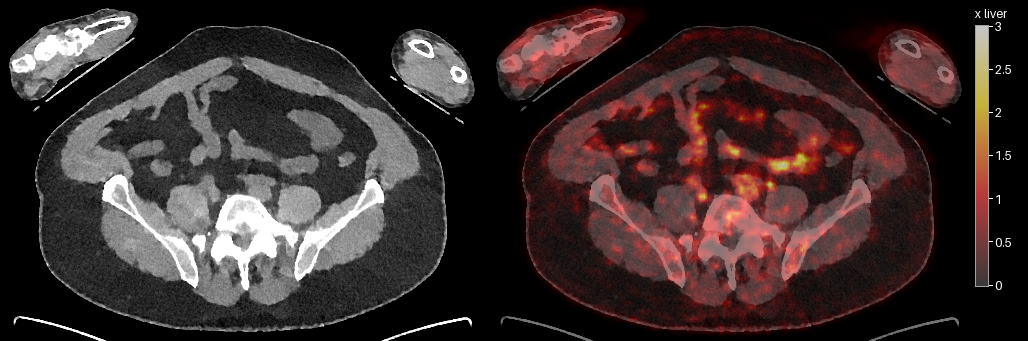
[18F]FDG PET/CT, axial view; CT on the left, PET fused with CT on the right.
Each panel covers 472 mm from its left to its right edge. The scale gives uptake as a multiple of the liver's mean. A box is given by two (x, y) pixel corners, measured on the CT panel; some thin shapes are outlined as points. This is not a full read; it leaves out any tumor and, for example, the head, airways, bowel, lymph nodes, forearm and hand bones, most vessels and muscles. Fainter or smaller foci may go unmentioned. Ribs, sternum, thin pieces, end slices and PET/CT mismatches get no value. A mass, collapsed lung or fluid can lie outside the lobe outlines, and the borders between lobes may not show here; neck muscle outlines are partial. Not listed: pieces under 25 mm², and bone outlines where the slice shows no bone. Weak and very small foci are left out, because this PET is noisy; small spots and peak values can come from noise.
Pelvic level.
On this slice:
Left iliac artery: (246, 174)-(276, 187)
Right iliac artery: (200, 175)-(213, 187)
Left iliac vein: (248, 183)-(271, 202); mean uptake 1.3 times the liver's
Right iliac vein: (208, 186)-(218, 201)
Left deep back muscles: (252, 259)-(291, 301); mean uptake 0.5 times the liver's
Right deep back muscles: (202, 260)-(239, 302); mean uptake 0.4 times the liver's
Left gluteus medius: (317, 206)-(382, 268); mean uptake 0.3 times the liver's
Right gluteus medius: (102, 206)-(176, 278); mean uptake 0.3 times the liver's
Left psoas: (276, 186)-(318, 221); mean uptake 0.4 times the liver's
Left iliacus: outline (359, 189) (356, 201) (335, 221) (324, 227) (311, 227) (312, 222)
Right iliopsoas: (132, 186)-(208, 234); mean uptake 0.3 times the liver's
Left ilium: outline (369, 179) (377, 181) (385, 199) (356, 216) (332, 236) (320, 248) (311, 270) (298, 281) (295, 262) (304, 237) (307, 233) (331, 228) (346, 216) (363, 195); mean uptake 0.7 times the liver's
Right ilium: outline (114, 174) (125, 176) (131, 203) (146, 222) (163, 236) (185, 242) (196, 263) (196, 287) (181, 278) (174, 257) (160, 241) (128, 213) (104, 201) (104, 182); mean uptake 0.6 times the liver's
Sacrum: (192, 236)-(205, 250) and (286, 231)-(299, 246)
Vertebra: (217, 196)-(286, 233) and outline (260, 236) (272, 256) (260, 252) (249, 257) (246, 270) (248, 289) (243, 289) (238, 260) (224, 255) (217, 261) (215, 256) (227, 239) (245, 253) (253, 239); mean uptake 0.8 times the liver's